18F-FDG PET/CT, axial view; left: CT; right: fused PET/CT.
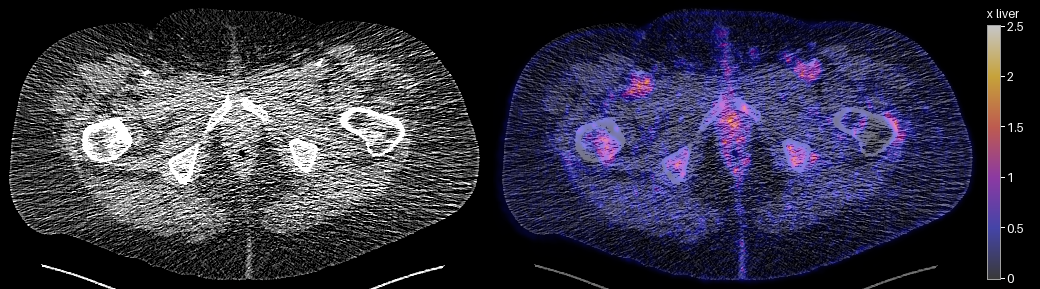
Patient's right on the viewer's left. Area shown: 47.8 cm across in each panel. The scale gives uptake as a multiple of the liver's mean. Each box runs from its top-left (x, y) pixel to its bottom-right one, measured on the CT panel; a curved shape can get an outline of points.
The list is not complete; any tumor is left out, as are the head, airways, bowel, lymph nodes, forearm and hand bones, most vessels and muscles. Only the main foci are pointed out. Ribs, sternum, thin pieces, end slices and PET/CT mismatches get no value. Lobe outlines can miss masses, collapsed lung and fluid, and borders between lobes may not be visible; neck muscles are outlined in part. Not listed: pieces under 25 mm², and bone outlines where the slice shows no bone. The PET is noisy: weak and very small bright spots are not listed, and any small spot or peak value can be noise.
Pelvic level.
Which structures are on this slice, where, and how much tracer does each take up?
The left gluteus maximus is at (266, 161) to (399, 232), mean uptake 0.3 times the liver's. The right gluteus maximus is at (82, 175) to (221, 238), mean uptake 0.3 times the liver's. The left iliopsoas is at (332, 79) to (360, 103), mean uptake 0.2 times the liver's. The right iliopsoas is at (119, 107) to (131, 117). The left ischium is at (289, 138) to (318, 172), mean uptake 0.9 times the liver's. Left pubic bone (240, 96) to (271, 123): mean uptake 0.8 times the liver's. Right ischium and pubic bone outline (227, 97) (231, 107) (200, 144) (191, 181) (181, 184) (169, 172) (168, 162) (200, 139) (210, 116): mean uptake 0.7 times the liver's. Left femur (339, 107) to (404, 156): mean uptake 0.3 times the liver's. Right femur, (81, 118) to (132, 162), mean uptake 0.6 times the liver's.